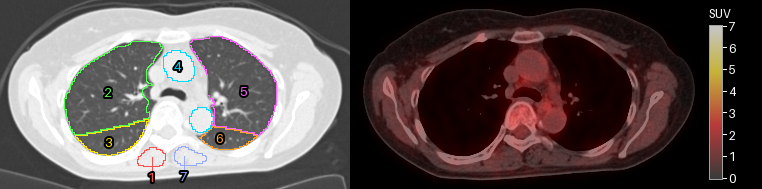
[18F]FDG PET/CT, axial slice (lung window); left: CT; right: fused PET/CT.
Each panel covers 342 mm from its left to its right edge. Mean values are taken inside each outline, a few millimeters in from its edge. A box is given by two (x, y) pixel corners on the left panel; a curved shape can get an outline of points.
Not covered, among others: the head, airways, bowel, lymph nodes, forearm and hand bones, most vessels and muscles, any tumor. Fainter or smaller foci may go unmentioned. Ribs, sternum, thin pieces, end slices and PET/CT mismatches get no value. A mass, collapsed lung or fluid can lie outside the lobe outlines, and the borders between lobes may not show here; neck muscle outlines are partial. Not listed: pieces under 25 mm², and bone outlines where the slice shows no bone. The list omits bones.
Thoracic level.
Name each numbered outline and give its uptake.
1: right deep back muscles, SUVmean 0.8
2: right upper lobe, SUVmean 0.4
3: right lower lobe, SUVmean 0.5
4: aorta, SUVmean 1.4
5: left upper lobe, SUVmean 0.4
6: left lower lobe, SUVmean 0.5
7: left deep back muscles, SUVmean 0.7